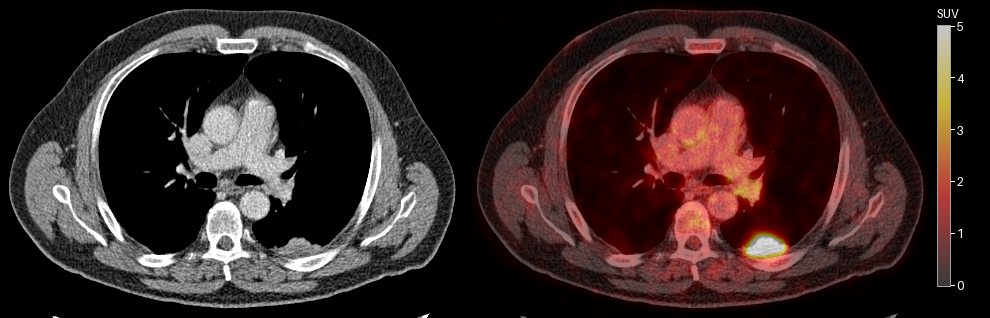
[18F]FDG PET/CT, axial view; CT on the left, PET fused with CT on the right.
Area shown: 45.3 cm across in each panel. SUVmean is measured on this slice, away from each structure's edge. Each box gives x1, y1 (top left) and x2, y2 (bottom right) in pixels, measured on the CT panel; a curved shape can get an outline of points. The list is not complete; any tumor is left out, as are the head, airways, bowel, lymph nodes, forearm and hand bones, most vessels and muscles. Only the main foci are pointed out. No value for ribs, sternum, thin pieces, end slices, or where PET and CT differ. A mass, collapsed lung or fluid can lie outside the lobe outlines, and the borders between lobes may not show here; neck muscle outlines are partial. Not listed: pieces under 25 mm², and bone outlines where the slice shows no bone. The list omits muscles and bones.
Thoracic level.
Anatomy and uptake:
- Lower lobe of the left lung: x1=253 y1=190 x2=355 y2=247; mean SUV 0.6
- Lower lobe of the right lung: x1=138 y1=191 x2=214 y2=254; mean SUV 0.5
- Upper lobe of the left lung: x1=245 y1=53 x2=371 y2=206; mean SUV 0.4
- Upper lobe of the right lung: x1=99 y1=53 x2=246 y2=240; mean SUV 0.5
- Aorta: x1=204 y1=107 x2=237 y2=143 and x1=239 y1=190 x2=269 y2=220; mean SUV 1.7
- Pulmonary artery: outline 250,99 263,99 274,110 264,152 280,165 281,177 291,184 291,195 287,198 265,189 243,163 207,170 199,169 195,164 196,159 235,140 241,126 242,110; mean SUV 1.9
Focal uptake in the chest, left of the midline, next to the lower lobe of the left lung and a left rib, at x1=278 y1=234 x2=316 y2=256: peak above the display maximum of SUV 5.